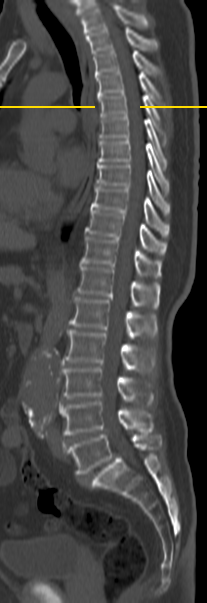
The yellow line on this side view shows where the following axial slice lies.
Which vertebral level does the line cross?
The line runs through the body of T5.
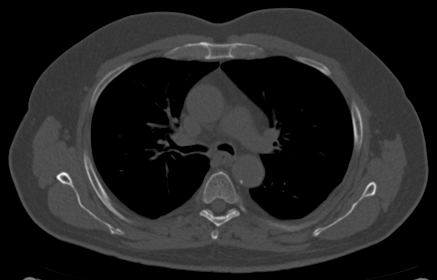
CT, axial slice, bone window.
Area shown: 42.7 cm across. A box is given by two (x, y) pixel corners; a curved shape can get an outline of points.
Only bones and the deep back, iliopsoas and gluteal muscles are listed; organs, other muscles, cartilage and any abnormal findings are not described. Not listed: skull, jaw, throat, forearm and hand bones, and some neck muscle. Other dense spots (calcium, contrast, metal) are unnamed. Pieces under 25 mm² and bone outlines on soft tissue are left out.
Structures:
- Part of T4: (211, 229)-(218, 237)
- T5 vertebra: (204, 172)-(236, 204) and (199, 209)-(240, 225)
- Left 4th rib: (296, 57)-(330, 76)
- Left 5th rib: (351, 103)-(361, 150)
- Left 6th rib: (238, 199)-(245, 210) and (267, 222)-(279, 227)
- Right 4th rib: outline (128, 63) (130, 64) (124, 70) (120, 71) (104, 86) (96, 97) (95, 104) (90, 107) (94, 89) (100, 81) (110, 72)
- Right 5th rib: outline (85, 155) (89, 158) (93, 173) (109, 198) (110, 204) (129, 221) (113, 213) (100, 199) (88, 177)
- Sternum: (203, 42)-(236, 58)
- Left scapula: outline (370, 182) (376, 184) (374, 194) (361, 199) (350, 213) (334, 224) (316, 235) (313, 234) (316, 229) (327, 226) (343, 216)
- Right scapula: outline (62, 171) (69, 175) (81, 203) (98, 218) (119, 229) (121, 233) (111, 232) (104, 223) (79, 204) (74, 190) (57, 179) (57, 175)
- Left deep back muscles: (222, 220)-(263, 242)
- Right deep back muscles: (173, 218)-(210, 241)